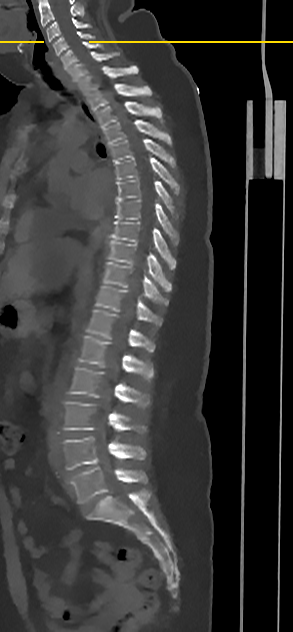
The yellow line on this side view shows where the following axial slice lies.
The line runs through the body of C4.
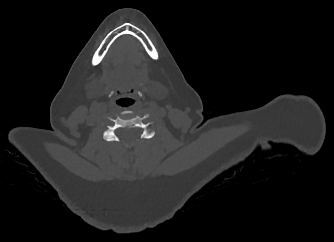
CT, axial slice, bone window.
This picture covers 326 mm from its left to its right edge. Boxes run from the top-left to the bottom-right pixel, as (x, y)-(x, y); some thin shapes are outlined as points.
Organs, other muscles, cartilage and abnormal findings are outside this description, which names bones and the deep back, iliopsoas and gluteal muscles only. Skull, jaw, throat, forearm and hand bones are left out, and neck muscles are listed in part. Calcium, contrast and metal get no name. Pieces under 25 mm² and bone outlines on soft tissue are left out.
[{"structure": "C4", "location": "(106, 116)-(155, 129) and (103, 136)-(112, 142)"}, {"structure": "part of C5", "location": "(143, 129)-(153, 137) and (105, 132)-(113, 137)"}]